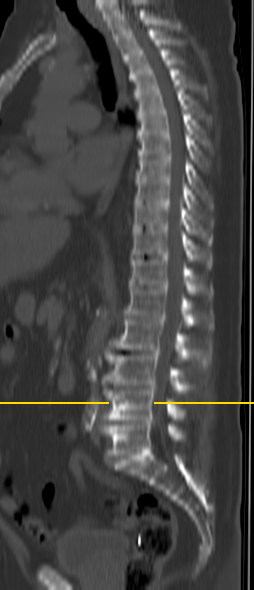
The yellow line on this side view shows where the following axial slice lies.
The slice is at L4.
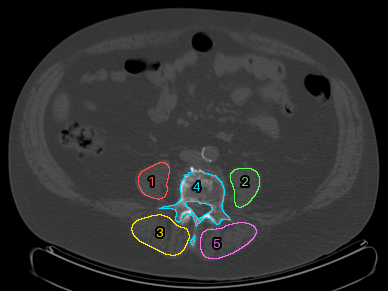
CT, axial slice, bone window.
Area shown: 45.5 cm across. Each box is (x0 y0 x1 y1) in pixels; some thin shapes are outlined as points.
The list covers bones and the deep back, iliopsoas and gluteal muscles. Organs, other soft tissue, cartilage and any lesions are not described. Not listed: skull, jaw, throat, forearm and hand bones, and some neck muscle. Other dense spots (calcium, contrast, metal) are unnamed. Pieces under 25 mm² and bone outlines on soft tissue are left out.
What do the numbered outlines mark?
1: right psoas muscle
2: left psoas muscle
3: right paraspinal muscles
4: L4
5: left paraspinal muscles
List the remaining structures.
Part of L3: (181 215 189 222)